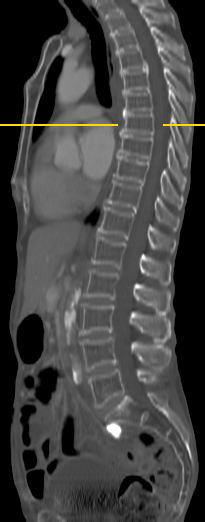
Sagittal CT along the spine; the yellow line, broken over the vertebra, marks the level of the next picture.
The line crosses the T8 vertebral body.
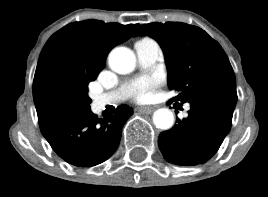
Axial CT, soft-tissue window.
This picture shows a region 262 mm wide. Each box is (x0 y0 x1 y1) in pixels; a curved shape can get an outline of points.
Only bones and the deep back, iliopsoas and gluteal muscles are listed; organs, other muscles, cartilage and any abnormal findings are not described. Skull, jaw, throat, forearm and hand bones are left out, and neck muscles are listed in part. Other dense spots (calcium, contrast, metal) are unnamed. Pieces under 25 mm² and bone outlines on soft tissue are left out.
[{"structure": "part of T7", "location": "(134 173 139 182)"}, {"structure": "T8 vertebra", "location": "outline 135,116 150,124 153,130 150,158 165,167 167,177 148,166 142,169 123,166 111,174 106,172 112,162 125,157 123,130"}, {"structure": "left 4th rib", "location": "(229 58 236 71)"}, {"structure": "left 5th rib", "location": "(237 87 242 98)"}, {"structure": "left 6th rib", "location": "(232 110 237 125)"}, {"structure": "left 7th rib", "location": "(215 138 228 160)"}, {"structure": "left 8th rib", "location": "(165 166 199 177)"}, {"structure": "right 4th rib", "location": "(29 64 36 83)"}, {"structure": "right 5th rib", "location": "(31 107 37 125)"}, {"structure": "right 6th rib", "location": "(41 139 51 155)"}, {"structure": "right 7th rib", "location": "(60 162 74 174)"}, {"structure": "right 8th rib", "location": "(87 160 111 174)"}, {"structure": "sternum", "location": "(120 13 151 23)"}, {"structure": "left scapula", "location": "(220 128 250 162)"}, {"structure": "right scapula", "location": "(18 133 52 165)"}, {"structure": "left deep back muscles", "location": "(141 170 164 183)"}, {"structure": "right deep back muscles", "location": "(109 170 131 183)"}]